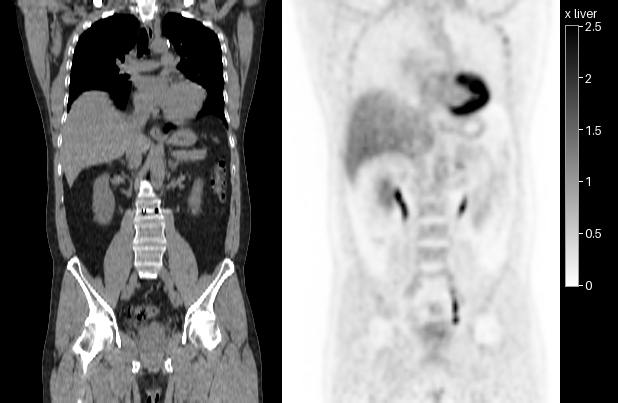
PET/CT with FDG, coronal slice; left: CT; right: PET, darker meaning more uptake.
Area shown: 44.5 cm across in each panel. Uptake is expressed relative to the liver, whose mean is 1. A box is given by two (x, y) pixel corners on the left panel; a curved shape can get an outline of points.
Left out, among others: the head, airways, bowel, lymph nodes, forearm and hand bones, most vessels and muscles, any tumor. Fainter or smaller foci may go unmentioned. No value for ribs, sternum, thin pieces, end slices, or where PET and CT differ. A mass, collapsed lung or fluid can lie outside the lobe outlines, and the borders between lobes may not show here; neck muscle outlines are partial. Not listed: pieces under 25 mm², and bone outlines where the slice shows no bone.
The plane lies in the middle of the trunk.
| Structure | Location | Uptake |
|---|---|---|
| left adrenal gland | (169, 159)-(178, 171) | - |
| right adrenal gland | (122, 159)-(124, 165) | - |
| left kidney | (189, 181)-(201, 215) | - |
| right kidney | (92, 175)-(113, 224) | - |
| liver | (61, 91)-(131, 186) and (142, 137)-(150, 152) | here 1.1 times the whole liver's mean |
| left lower lobe | (199, 94)-(226, 124) and (164, 125)-(171, 130) | mean uptake 0.1 times the liver's |
| right lower lobe | (67, 75)-(130, 108) | mean uptake 0.3 times the liver's |
| right middle lobe | (87, 69)-(130, 86) | - |
| left upper lobe | (162, 12)-(223, 96) | mean uptake 0.2 times the liver's |
| right upper lobe | (71, 16)-(138, 77) | mean uptake 0.2 times the liver's |
| pancreas | (174, 150)-(205, 161) | mean uptake 0.5 times the liver's |
| stomach | (165, 128)-(196, 146) | mean uptake 0.5 times the liver's |
| myocardium | outline (181, 78) (185, 78) (186, 81) (194, 81) (195, 84) (203, 87) (205, 99) (197, 115) (193, 115) (192, 118) (186, 118) (185, 121) (169, 121) (168, 118) (164, 118) (163, 109) (166, 109) (170, 116) (185, 116) (186, 112) (190, 112) (194, 108) (198, 99) (197, 91) (194, 90) (193, 86) (184, 86) (183, 83) (176, 86) (175, 81) (180, 81) | peak above 2.5 times the liver's mean, the top of the scale |
| left atrium | (136, 75)-(171, 105) | mean uptake 0.8 times the liver's |
| right atrium | (133, 94)-(153, 111) | mean uptake 0.7 times the liver's |
| left ventricle | (164, 84)-(197, 115) | mean uptake 1.7 times the liver's |
| aorta | (150, 150)-(164, 190) and (151, 41)-(167, 52) | mean uptake 0.7 times the liver's |
| left iliac artery | (175, 291)-(181, 305) | - |
| right iliac artery | (121, 287)-(127, 299) | - |
| left iliac vein | outline (163, 266) (173, 284) (173, 290) (179, 303) (177, 308) (172, 305) (167, 284) (158, 274) | - |
| right iliac vein | (125, 272)-(136, 299) | - |
| inferior vena cava | (125, 106)-(148, 168) | mean uptake 0.8 times the liver's |
| portal and splenic vein | (172, 153)-(177, 155) | - |
| pulmonary artery | (125, 53)-(172, 71) | mean uptake 0.6 times the liver's |
| left gluteus medius | (227, 275)-(243, 327) | mean uptake 0.3 times the liver's |
| right gluteus medius | (55, 272)-(75, 343) | mean uptake 0.3 times the liver's |
| left gluteus minimus | (215, 284)-(230, 330) | mean uptake 0.3 times the liver's |
| right gluteus minimus | (73, 281)-(87, 330) | mean uptake 0.4 times the liver's |
| left iliopsoas | outline (168, 216) (172, 219) (174, 230) (190, 250) (190, 255) (193, 256) (197, 281) (203, 278) (204, 275) (211, 275) (216, 266) (220, 266) (215, 280) (205, 287) (203, 293) (191, 305) (186, 305) (184, 302) (169, 271) (166, 233) and (211, 356)-(218, 365) | mean uptake 0.3 times the liver's |
| right iliopsoas | (84, 212)-(132, 305) and (89, 362)-(93, 368) | mean uptake 0.4 times the liver's |
| left ilium and acetabulum | outline (224, 259) (230, 259) (233, 271) (223, 278) (212, 300) (214, 318) (212, 321) (208, 321) (207, 318) (200, 318) (191, 330) (187, 331) (185, 343) (182, 343) (187, 312) (216, 280) | mean uptake 0.4 times the liver's |
| left inferior pubic (ischiopubic) ramus | (164, 359)-(171, 371) | - |
| right ilium and acetabulum | outline (73, 256) (76, 256) (81, 274) (87, 283) (90, 284) (92, 290) (104, 300) (113, 312) (120, 346) (117, 346) (115, 337) (111, 336) (105, 327) (100, 327) (99, 324) (97, 327) (90, 327) (89, 324) (85, 324) (89, 318) (89, 303) (83, 287) (70, 269) (67, 268) (67, 262) | mean uptake 0.4 times the liver's |
| right inferior pubic (ischiopubic) ramus | (133, 359)-(139, 371) | - |
| sacrum | (139, 272)-(156, 277) | - |
| left clavicle | (184, 0)-(192, 5) | - |
| right clavicle | (94, 0)-(100, 5) | - |
| left femur | (189, 319)-(221, 349) | mean uptake 0.1 times the liver's |
| right femur | (73, 322)-(112, 374) | mean uptake 0.2 times the liver's |
| vertebrae (parts of six levels) | (131, 0)-(154, 5) and (139, 6)-(153, 18) and (139, 184)-(155, 199) and (135, 200)-(162, 221) and (133, 222)-(165, 243) and (133, 247)-(164, 265) | mean uptake 0.7 times the liver's |
| right ribs | (103, 12)-(112, 18) and (83, 22)-(89, 27) and (73, 34)-(77, 43) and (68, 47)-(72, 55) and (67, 62)-(70, 68) and (65, 78)-(69, 86) and (64, 94)-(67, 105) and (62, 112)-(65, 124) and (58, 134)-(61, 146) and (58, 166)-(60, 174) | - |
| left ribs | (182, 9)-(192, 18) and (204, 22)-(212, 27) and (219, 34)-(222, 40) and (222, 44)-(226, 52) and (222, 59)-(226, 65) and (224, 72)-(226, 80) and (224, 91)-(226, 102) and (224, 112)-(229, 121) and (230, 134)-(233, 146) and (232, 166)-(234, 174) | - |
On PET there is increased uptake at (113, 191)-(123, 215), in or next to the right kidney (peak above 2.5 times the liver's mean, the top of the scale).
Focal uptake at the edge of the left external iliac vein, at (172, 303)-(174, 311): peak above 2.5 times the liver's mean, the top of the scale.
Further areas of uptake in the abdomen or pelvis: (178, 206)-(182, 208) and (172, 319)-(174, 321); brightest of these: peak above 2.5 times the liver's mean, the top of the scale.